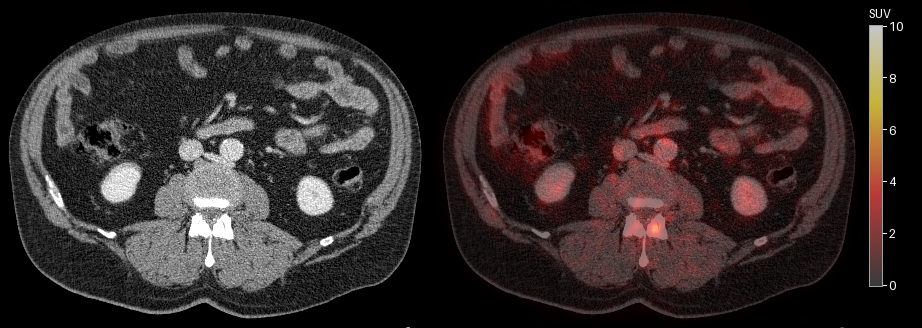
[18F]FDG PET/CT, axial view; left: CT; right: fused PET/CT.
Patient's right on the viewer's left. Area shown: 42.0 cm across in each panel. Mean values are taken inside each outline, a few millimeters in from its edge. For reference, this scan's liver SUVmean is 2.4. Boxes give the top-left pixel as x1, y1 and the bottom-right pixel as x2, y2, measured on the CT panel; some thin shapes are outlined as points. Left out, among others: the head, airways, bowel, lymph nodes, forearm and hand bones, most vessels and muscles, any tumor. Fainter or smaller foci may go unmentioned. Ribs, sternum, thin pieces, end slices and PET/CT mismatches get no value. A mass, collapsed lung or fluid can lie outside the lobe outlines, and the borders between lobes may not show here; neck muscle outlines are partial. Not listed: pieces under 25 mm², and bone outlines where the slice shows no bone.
Abdomen.
Left kidney, x1=297 y1=177 x2=333 y2=215, SUVmean 2.1, similar to the liver. The right kidney is at x1=101 y1=165 x2=139 y2=202. Aorta, x1=220 y1=139 x2=242 y2=161, SUVmean 2.0, below the liver. Inferior vena cava x1=178 y1=140 x2=202 y2=159: SUVmean 1.6, below the liver. The left deep back muscles are at x1=217 y1=231 x2=288 y2=287, SUVmean 0.9. Right deep back muscles x1=129 y1=229 x2=202 y2=282: SUVmean 0.7. The left psoas is at x1=244 y1=179 x2=267 y2=219, SUVmean 1.3. Right psoas x1=157 y1=176 x2=183 y2=216: SUVmean 1.2. Vertebrae (parts of two levels) at x1=196 y1=201 x2=226 y2=207 and x1=189 y1=215 x2=200 y2=235 and x1=221 y1=215 x2=232 y2=238 and x1=198 y1=221 x2=224 y2=237 and x1=205 y1=241 x2=214 y2=266. Right ribs at x1=46 y1=176 x2=62 y2=207 and x1=98 y1=229 x2=116 y2=238. Left rib at x1=320 y1=237 x2=331 y2=245.
There is a focus of increased uptake in the spine (peak SUV 5.2 in this picture), at x1=217 y1=225 x2=224 y2=232.